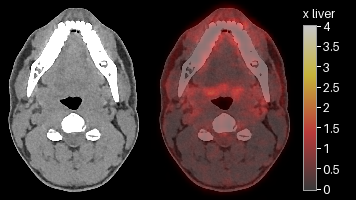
FDG PET/CT, axial view; left: CT; right: fused PET/CT.
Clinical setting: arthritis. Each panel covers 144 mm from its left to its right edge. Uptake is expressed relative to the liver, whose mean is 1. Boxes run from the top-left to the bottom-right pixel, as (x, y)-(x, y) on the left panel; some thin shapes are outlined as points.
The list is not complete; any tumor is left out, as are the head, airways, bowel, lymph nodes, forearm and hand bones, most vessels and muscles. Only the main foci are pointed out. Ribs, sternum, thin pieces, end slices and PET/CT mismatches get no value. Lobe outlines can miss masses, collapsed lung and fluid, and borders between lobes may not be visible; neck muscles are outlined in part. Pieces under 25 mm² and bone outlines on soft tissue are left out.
Level of the middle cervical spine.
Cervical vertebrae (parts of two levels) at (63, 113)-(82, 129) and (80, 125)-(85, 132) and (47, 130)-(56, 137) and (86, 130)-(99, 138) and (49, 134)-(59, 140).
Focal uptake at the level of the middle of the neck, left of the midline, in front of the spine, at (83, 88)-(90, 94): peak uptake 1.6 times the liver's mean. A focus of increased uptake lies at the level of the middle of the neck, right of the midline, in front of the spine, at (56, 89)-(67, 95); peak uptake 1.6 times the liver's mean.